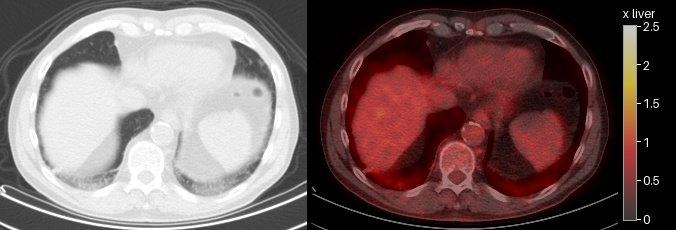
PET/CT with FDG, transverse slice (lung window); CT on the left, PET fused with CT on the right.
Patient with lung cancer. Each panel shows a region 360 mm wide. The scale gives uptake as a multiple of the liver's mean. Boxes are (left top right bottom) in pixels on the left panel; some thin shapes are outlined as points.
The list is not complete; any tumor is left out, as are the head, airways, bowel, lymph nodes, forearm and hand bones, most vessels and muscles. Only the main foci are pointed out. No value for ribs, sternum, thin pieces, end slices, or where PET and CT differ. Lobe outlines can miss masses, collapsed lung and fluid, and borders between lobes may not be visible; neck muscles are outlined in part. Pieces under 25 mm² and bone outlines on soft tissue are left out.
Lower chest and upper abdomen.
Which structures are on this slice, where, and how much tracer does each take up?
Liver at (43 66 120 160). Lower lobe of the left lung at outline 263,82 275,86 275,111 270,137 256,169 243,182 217,195 203,196 187,191 178,182 173,166 190,178 211,180 230,173 257,154 263,145 271,118 271,93 and (175 133 181 156). The lower lobe of the right lung is at outline 140,109 151,111 153,118 147,127 126,143 117,172 110,183 85,190 72,187 58,178 59,173 88,174 106,166 113,159 118,145 118,119 and outline 50,66 64,69 56,75 51,90 44,97 37,127 44,154 52,168 41,158 35,128 40,84, about 0.4 x liver. Middle lobe of the right lung (50 30 120 69): about 0.2 x liver. Upper lobe of the left lung at (231 41 274 85). Spleen, (200 111 250 164), about 0.6 x liver. Heart muscle at (182 54 224 99). Right atrium at (125 62 148 89). Right ventricle (141 44 212 87): about 0.5 x liver. Aorta, (150 121 172 143), about 0.7 x liver. IVC (118 88 143 109): about 0.7 x liver. The left paraspinal muscles are at (151 192 194 211), about 0.3 x liver. Right paraspinal muscles, (93 191 142 209), about 0.4 x liver. The sternum is at (156 30 162 33). Vertebra, (125 142 166 193), about 0.6 x liver. Right ribs: (75 27 89 38) and (39 58 50 78) and (30 94 35 110) and (30 130 37 146) and (42 168 61 187) and (95 184 115 196). Left ribs: (234 28 253 46) and (271 66 280 86) and (274 111 280 128) and (262 145 272 163) and (217 185 244 202) and (175 186 195 201).